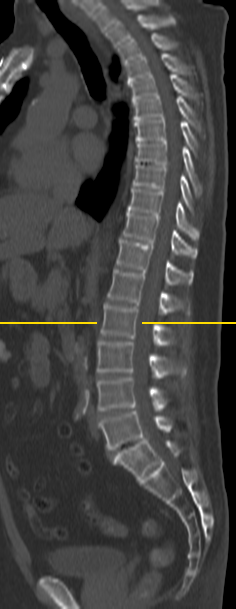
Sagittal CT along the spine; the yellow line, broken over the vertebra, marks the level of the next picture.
Level: L2.
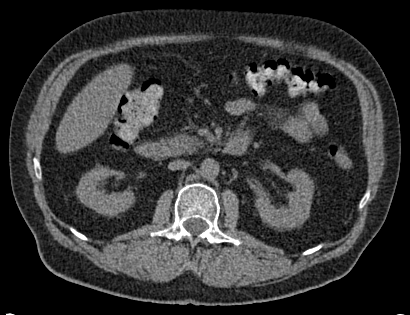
Transverse CT slice, soft-tissue window.
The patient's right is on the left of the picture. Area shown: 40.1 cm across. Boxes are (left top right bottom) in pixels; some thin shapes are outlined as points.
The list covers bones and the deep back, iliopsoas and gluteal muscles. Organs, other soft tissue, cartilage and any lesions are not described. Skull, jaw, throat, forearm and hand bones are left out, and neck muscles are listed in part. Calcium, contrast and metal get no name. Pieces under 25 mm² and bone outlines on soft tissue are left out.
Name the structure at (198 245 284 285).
Left deep back muscles.
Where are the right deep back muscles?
At (104 240 187 279).
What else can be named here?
Right 12th rib: (70 228 86 239)
Left psoas: (222 191 237 228)
Right 11th rib: (33 158 40 177)
Left 12th rib: (304 246 321 253)
L2 vertebra: outline 196,183 215,192 218,230 237,240 238,244 227,240 210,242 206,236 199,236 210,228 210,224 198,216 181,221 190,236 182,234 176,239 151,234 173,225 179,191
Left 11th rib: (359 191 369 207)
Right psoas: (154 192 170 222)